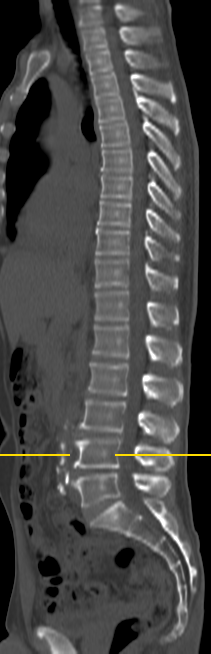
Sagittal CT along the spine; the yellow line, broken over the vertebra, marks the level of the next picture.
The line crosses the L4 vertebral body.
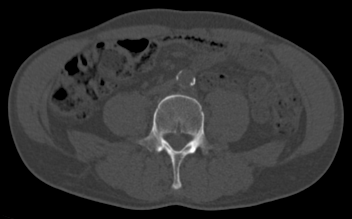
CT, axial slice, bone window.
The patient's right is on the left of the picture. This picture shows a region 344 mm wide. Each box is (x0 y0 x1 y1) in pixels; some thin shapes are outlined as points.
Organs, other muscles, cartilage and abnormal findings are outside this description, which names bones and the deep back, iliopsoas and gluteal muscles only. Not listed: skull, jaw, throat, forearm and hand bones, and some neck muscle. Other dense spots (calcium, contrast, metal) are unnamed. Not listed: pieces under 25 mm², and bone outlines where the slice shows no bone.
Structures:
- L4 vertebra: (139 94 210 189)
- Left deep back muscles: (183 154 248 198)
- Right deep back muscles: (98 150 170 197)
- Left psoas: (209 90 247 141)
- Right psoas: (105 93 148 133)